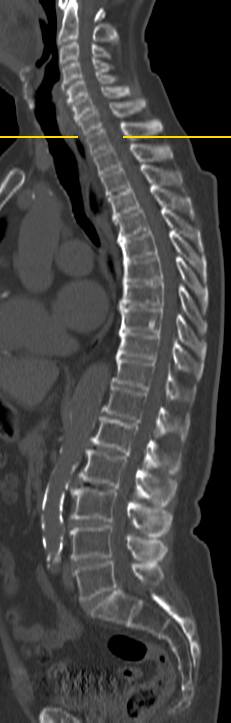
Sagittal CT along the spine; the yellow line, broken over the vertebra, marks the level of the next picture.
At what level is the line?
The line runs through the body of T1.
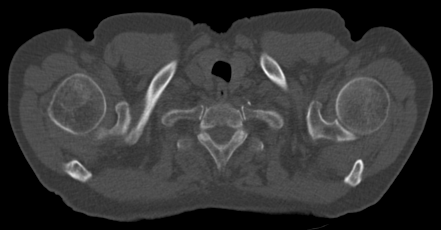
CT, axial slice, bone window.
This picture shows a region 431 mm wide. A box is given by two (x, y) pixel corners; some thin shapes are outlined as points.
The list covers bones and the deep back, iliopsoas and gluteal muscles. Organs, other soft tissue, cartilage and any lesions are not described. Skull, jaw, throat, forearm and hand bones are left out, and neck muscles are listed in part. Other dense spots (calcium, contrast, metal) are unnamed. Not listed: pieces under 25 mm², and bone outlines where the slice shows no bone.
Structures:
- T1 vertebra: (196, 106)-(247, 171)
- Part of T2: (178, 138)-(191, 148) and (252, 140)-(263, 149)
- Left 1st rib: (243, 107)-(283, 128)
- Right 1st rib: (162, 108)-(200, 125)
- Left clavicle: (260, 52)-(287, 91)
- Right clavicle: outline (173, 59) (177, 61) (176, 68) (141, 133) (133, 143) (123, 143) (141, 113) (153, 78)
- Left humerus: (335, 76)-(389, 135)
- Right humerus: (48, 74)-(106, 135)
- Left scapula: (306, 102)-(360, 141) and (344, 159)-(364, 186)
- Right scapula: (87, 102)-(134, 141) and (62, 160)-(90, 182)
- Left deep back muscles: (230, 149)-(258, 180)
- Right deep back muscles: (179, 147)-(211, 179)